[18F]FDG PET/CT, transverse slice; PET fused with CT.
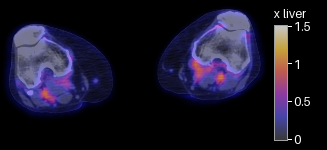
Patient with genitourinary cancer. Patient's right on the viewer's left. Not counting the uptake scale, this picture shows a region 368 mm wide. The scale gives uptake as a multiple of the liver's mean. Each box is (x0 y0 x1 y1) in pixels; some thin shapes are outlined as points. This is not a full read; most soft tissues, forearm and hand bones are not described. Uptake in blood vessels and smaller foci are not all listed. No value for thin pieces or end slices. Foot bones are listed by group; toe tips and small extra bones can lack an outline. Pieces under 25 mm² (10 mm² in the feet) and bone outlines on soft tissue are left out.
At or near the knees.
Left femur, (192 25 249 73), mean uptake 0.1 times the liver's. The right femur is at (17 37 71 88), mean uptake 0.1 times the liver's. The left patella is at (218 12 249 30), mean uptake 0.1 times the liver's. Right patella, (14 26 44 46), mean uptake 0.1 times the liver's.
There is a focus of increased uptake in the left knee region, next to the left femur (peak uptake 1.0 times the liver's mean), at (193 61 201 75). Blood vessels and other physiologic uptake can look like this, as can disease.